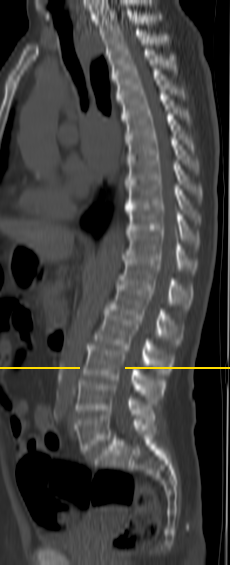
Sagittal CT along the spine; the yellow line, broken over the vertebra, marks the level of the next picture.
The line runs through the body of L3.
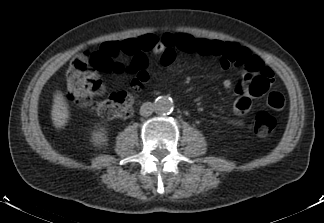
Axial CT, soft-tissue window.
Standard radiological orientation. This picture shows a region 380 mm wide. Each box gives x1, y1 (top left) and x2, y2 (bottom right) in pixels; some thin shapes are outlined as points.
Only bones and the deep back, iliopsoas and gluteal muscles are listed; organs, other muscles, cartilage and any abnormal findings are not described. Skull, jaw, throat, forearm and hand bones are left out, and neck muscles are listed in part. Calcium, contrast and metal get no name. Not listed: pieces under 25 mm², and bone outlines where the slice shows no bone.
Labeled structures:
Part of L2: x1=157 y1=176 x2=162 y2=192 and x1=148 y1=163 x2=155 y2=171 and x1=163 y1=163 x2=170 y2=171
L3: x1=120 y1=118 x2=191 y2=174
Left paraspinal muscles: x1=166 y1=165 x2=215 y2=198
Right paraspinal muscles: x1=104 y1=167 x2=154 y2=198
Left psoas muscle: x1=181 y1=124 x2=204 y2=155
Right psoas muscle: x1=116 y1=125 x2=137 y2=155